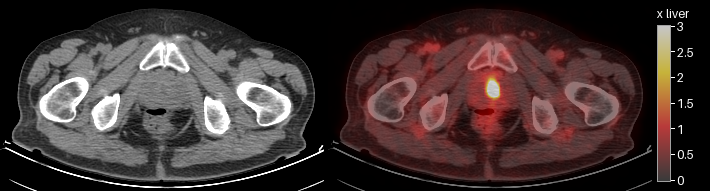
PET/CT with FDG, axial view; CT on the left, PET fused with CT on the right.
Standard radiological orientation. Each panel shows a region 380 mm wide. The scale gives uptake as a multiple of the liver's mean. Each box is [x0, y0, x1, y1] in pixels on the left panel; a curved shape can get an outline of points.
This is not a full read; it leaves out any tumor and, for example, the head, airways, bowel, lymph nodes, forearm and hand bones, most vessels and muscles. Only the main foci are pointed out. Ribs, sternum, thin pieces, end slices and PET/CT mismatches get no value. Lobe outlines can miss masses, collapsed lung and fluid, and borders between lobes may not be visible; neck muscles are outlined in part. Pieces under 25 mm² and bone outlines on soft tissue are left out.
Pelvic level.
| Structure | Location | Uptake |
|---|---|---|
| left femoral artery | [228, 50, 235, 57] | - |
| left gluteus maximus | [174, 130, 282, 166] | mean uptake 0.3 times the liver's |
| right gluteus maximus | [41, 123, 144, 165] | mean uptake 0.3 times the liver's |
| left iliopsoas | [239, 58, 261, 77] | mean uptake 0.3 times the liver's |
| right iliopsoas | [70, 53, 92, 71] | mean uptake 0.4 times the liver's |
| left ischium | [204, 97, 229, 134] | mean uptake 0.4 times the liver's |
| left pubic bone | [165, 42, 188, 72] | mean uptake 0.7 times the liver's |
| right ischium | [92, 94, 119, 130] | mean uptake 0.5 times the liver's |
| right pubic bone | [140, 42, 164, 70] | mean uptake 0.7 times the liver's |
| left femur | [237, 81, 290, 125] | mean uptake 0.2 times the liver's |
| right femur | [40, 76, 88, 121] | mean uptake 0.3 times the liver's |
There is also increased uptake at [159, 79, 171, 97] (peak above 3 times the liver's mean, the top of the scale).